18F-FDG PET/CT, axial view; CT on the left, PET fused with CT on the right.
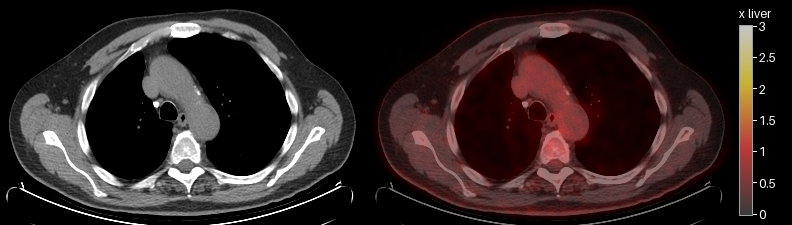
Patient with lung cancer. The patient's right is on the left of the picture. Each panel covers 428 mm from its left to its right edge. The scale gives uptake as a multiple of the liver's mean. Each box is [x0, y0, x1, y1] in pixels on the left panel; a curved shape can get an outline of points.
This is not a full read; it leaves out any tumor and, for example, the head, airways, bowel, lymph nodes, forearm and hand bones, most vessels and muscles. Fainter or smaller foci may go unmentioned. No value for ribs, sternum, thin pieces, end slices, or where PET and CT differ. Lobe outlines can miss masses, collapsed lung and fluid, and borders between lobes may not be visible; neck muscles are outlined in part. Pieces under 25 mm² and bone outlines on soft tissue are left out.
The slice passes through the chest.
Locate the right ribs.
At [120, 47, 136, 60] and [82, 84, 95, 110] and [78, 126, 88, 154] and [95, 167, 118, 184] and [141, 171, 162, 187].
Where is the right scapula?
Outline 45,131 51,131 57,136 69,160 89,176 103,195 95,193 89,179 68,162 60,147 46,142.
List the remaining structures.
Left deep back muscles: [193, 177, 219, 194]; mean uptake 0.3 times the liver's
Left scapula: outline 315,127 323,130 319,138 308,143 294,163 268,185 276,173 292,161
Right deep back muscles: [154, 179, 184, 195]; mean uptake 0.3 times the liver's
Aorta: [151, 56, 219, 140]; mean uptake 0.7 times the liver's
Sternum: [169, 23, 199, 36]
Right upper lobe: [86, 53, 170, 178]; mean uptake 0.2 times the liver's
Vertebra: [171, 132, 199, 163] and [168, 168, 203, 189]; mean uptake 0.8 times the liver's
Left upper lobe: [169, 33, 290, 137]; mean uptake 0.2 times the liver's
Left ribs: [263, 56, 281, 78] and [286, 92, 296, 112] and [283, 127, 295, 152] and [207, 167, 272, 183]
Left lower lobe: [207, 135, 283, 175]; mean uptake 0.2 times the liver's